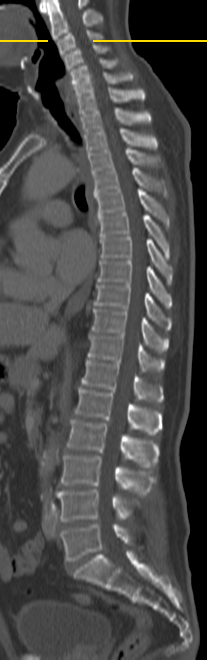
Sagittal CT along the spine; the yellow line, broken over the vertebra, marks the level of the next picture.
The line runs through the body of C3.
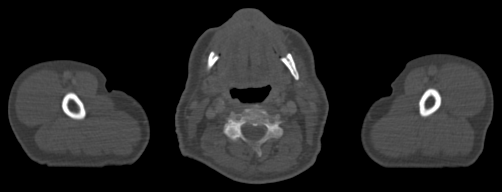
CT, axial slice, bone window.
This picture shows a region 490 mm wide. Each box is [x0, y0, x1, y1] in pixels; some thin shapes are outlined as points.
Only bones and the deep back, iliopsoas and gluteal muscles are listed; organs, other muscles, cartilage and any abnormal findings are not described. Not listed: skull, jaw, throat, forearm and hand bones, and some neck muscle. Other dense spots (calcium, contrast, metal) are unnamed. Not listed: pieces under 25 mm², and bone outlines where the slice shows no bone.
The C3 vertebra is at [224, 109, 283, 155]. The left humerus is at [418, 88, 441, 117]. Right humerus at [62, 91, 85, 120].